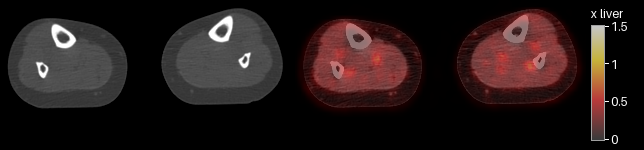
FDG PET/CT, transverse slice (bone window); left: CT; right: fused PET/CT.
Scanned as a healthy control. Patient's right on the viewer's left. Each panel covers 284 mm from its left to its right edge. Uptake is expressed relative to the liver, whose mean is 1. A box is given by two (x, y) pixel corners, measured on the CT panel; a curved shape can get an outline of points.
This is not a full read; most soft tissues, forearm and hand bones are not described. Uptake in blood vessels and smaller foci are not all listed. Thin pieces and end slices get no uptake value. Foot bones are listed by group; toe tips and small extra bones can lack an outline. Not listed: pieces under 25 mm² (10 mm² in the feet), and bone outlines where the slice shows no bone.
The slice passes through the lower legs.
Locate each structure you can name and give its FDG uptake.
Left fibula: (238, 52)-(250, 68). Right fibula at (36, 61)-(48, 78). Left tibia, (208, 15)-(233, 43), mean uptake 0.1 times the liver's. The right tibia is at (50, 23)-(75, 49), mean uptake 0.1 times the liver's.